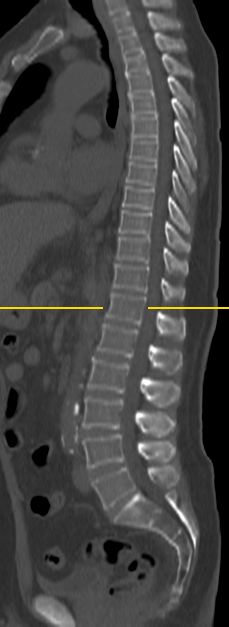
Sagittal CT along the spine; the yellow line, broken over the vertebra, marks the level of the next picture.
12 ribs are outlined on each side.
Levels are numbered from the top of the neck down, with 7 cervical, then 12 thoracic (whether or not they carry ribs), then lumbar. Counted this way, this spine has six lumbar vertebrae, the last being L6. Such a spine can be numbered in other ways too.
The line runs through the body of L1.
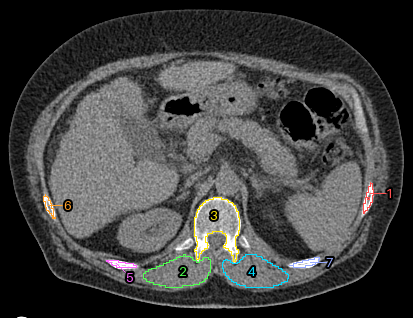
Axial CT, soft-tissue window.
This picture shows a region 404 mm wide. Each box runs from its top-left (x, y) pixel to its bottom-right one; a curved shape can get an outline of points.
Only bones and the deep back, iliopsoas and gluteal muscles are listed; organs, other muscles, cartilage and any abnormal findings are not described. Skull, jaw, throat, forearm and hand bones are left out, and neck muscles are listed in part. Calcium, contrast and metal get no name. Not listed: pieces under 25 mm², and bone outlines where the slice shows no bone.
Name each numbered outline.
1: left 11th rib
2: right deep back muscles
3: L1 vertebra
4: left deep back muscles
5: right 12th rib
6: right 11th rib
7: left 12th rib